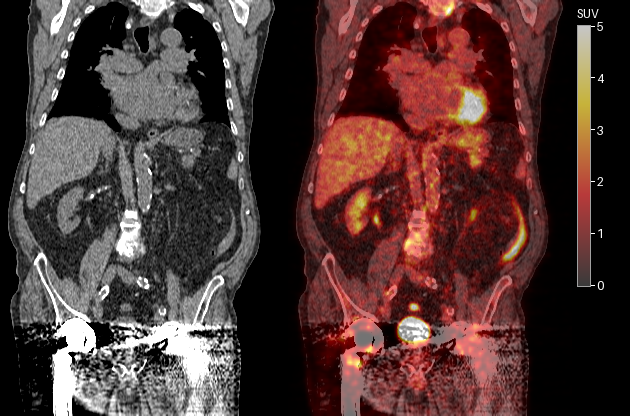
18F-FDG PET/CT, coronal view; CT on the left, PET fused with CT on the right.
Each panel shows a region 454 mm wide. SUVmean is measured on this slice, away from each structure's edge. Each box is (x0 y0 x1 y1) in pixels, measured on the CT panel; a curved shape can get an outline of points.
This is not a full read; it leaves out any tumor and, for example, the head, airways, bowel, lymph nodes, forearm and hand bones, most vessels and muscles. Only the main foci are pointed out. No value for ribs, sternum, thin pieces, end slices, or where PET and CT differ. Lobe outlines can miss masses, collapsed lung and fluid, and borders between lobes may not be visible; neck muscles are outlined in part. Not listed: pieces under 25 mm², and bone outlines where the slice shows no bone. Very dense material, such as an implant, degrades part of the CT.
The plane lies in the middle of the trunk.
[{"structure": "right adrenal", "location": "(98 157 108 173)"}, {"structure": "bladder", "location": "(109 317 141 342)", "uptake": "peak above the display maximum of SUV 5"}, {"structure": "right kidney", "location": "(57 186 83 233)", "uptake": "mean SUV 2.6"}, {"structure": "liver", "location": "(26 116 109 207)", "uptake": "mean SUV 2.2"}, {"structure": "lower lobe of the left lung", "location": "(200 116 229 126)"}, {"structure": "lower lobe of the right lung", "location": "(48 66 119 130)", "uptake": "mean SUV 0.5"}, {"structure": "middle lobe of the right lung", "location": "(68 58 103 89)", "uptake": "mean SUV 0.8"}, {"structure": "upper lobe of the left lung", "location": "(174 9 226 117)", "uptake": "mean SUV 0.7"}, {"structure": "upper lobe of the right lung", "location": "(70 4 127 61)", "uptake": "mean SUV 0.6"}, {"structure": "pancreas", "location": "(183 156 194 166)", "uptake": "mean SUV 2.9"}, {"structure": "spleen", "location": "(226 159 236 179)", "uptake": "mean SUV 1.7"}, {"structure": "stomach with its contents", "location": "(161 129 202 147)", "uptake": "mean SUV 2.4"}, {"structure": "heart muscle", "location": "(170 88 196 121)", "uptake": "above the display maximum of SUV 5"}, {"structure": "left atrium", "location": "(115 71 175 119)", "uptake": "mean SUV 1.7"}, {"structure": "left ventricle", "location": "(171 97 180 113)"}, {"structure": "aorta", "location": "(133 139 152 211) and (161 28 180 44)", "uptake": "mean SUV 1.9"}, {"structure": "left iliac artery", "location": "(136 275 149 288) and (158 305 165 314)", "uptake": "mean SUV 1.7"}, {"structure": "right iliac artery", "location": "(96 285 107 303)"}, {"structure": "left iliac vein", "location": "(118 268 135 284)", "uptake": "mean SUV 1.7"}, {"structure": "left external iliac vein", "location": "(153 311 163 321)"}, {"structure": "right common iliac vein", "location": "(102 266 115 284)", "uptake": "mean SUV 1.1"}, {"structure": "right iliac vein", "location": "(92 304 102 318)", "uptake": "mean SUV 1.6"}, {"structure": "IVC", "location": "(116 114 138 128) and (101 137 114 155)", "uptake": "mean SUV 1.6"}, {"structure": "portal or splenic vein", "location": "(193 150 199 155) and (181 156 187 160)"}, {"structure": "pulmonary artery", "location": "(108 54 140 72) and (161 49 182 63)", "uptake": "mean SUV 1.7"}, {"structure": "left gluteus medius", "location": "(218 315 223 321)"}, {"structure": "right gluteus medius", "location": "(20 268 41 319)", "uptake": "mean SUV 0.8"}, {"structure": "left gluteus minimus", "location": "(206 292 222 323)", "uptake": "mean SUV 0.7"}, {"structure": "right gluteus minimus", "location": "(42 285 53 321)", "uptake": "mean SUV 0.8"}, {"structure": "left iliopsoas muscle", "location": "(167 274 208 321)", "uptake": "mean SUV 0.9"}, {"structure": "right iliopsoas muscle", "location": "outline 104,230 108,230 109,234 106,258 103,262 96,288 93,290 84,310 80,312 67,303 57,291 51,280 50,270 60,279 70,279 73,283 78,283 81,264 87,247 100,238", "uptake": "mean SUV 0.9"}, {"structure": "left pelvic bone", "location": "outline 218,274 221,275 223,280 213,290 209,298 201,319 202,327 188,332 189,340 184,345 184,348 180,351 171,351 167,349 165,344 160,348 156,344 151,344 156,328 164,322 175,320 176,322 188,324 192,321 211,279", "uptake": "mean SUV 1.3"}, {"structure": "left pubis", "location": "(131 360 145 378)", "uptake": "mean SUV 1.4"}, {"structure": "right pelvic bone", "location": "outline 40,251 44,253 46,271 52,286 66,304 85,315 88,319 88,325 95,339 94,346 88,351 85,349 87,346 86,336 77,333 61,333 59,331 51,294 40,278 37,266 34,263", "uptake": "mean SUV 1.2"}, {"structure": "right body of the pubic bone", "location": "(112 365 125 378)", "uptake": "mean SUV 1.3"}, {"structure": "left femur", "location": "(195 412 200 415)"}, {"structure": "right femur", "location": "(53 320 94 415)", "uptake": "mean SUV 0.8"}, {"structure": "left humerus", "location": "(244 0 251 3)"}, {"structure": "left scapula", "location": "(227 0 248 25)", "uptake": "mean SUV 1.0"}, {"structure": "right scapula", "location": "(51 0 70 35)", "uptake": "mean SUV 1.1"}, {"structure": "vertebrae (parts of four levels)", "location": "(140 0 163 14) and (124 210 135 216) and (118 223 140 246) and (117 245 133 256)", "uptake": "mean SUV 2.1 outside the focus"}, {"structure": "right ribs", "location": "(131 0 139 5) and (85 6 93 12) and (73 19 79 25) and (68 32 74 40) and (61 51 67 57) and (57 69 63 78) and (51 88 56 100) and (40 114 45 125) and (29 144 33 153) and (20 182 23 192)"}, {"structure": "left ribs", "location": "(166 0 171 6) and (188 4 203 12) and (213 22 219 31) and (221 41 226 50) and (223 58 227 66) and (226 79 229 87) and (227 99 231 110) and (230 122 236 134) and (238 152 241 160) and (239 178 243 186) and (246 210 248 213)"}]
A focus of increased uptake lies at the edge of the spine, at (158 2 165 14); peak above the display maximum of SUV 5. Uptake next to a vertebra can come from degenerative change or muscle, though infection, inflammation or a tumor can look alike.
There is also increased uptake at (216 230 235 258) and (123 305 128 308) (highest among them: peak above the display maximum of SUV 5), outside the named organs. Uptake is also increased at (87 217 88 222) (SUV up to 4.6 here).